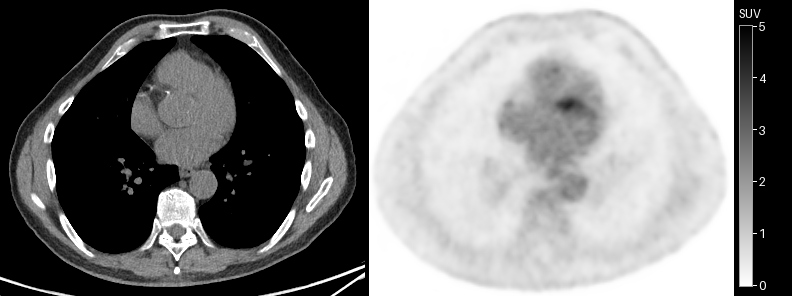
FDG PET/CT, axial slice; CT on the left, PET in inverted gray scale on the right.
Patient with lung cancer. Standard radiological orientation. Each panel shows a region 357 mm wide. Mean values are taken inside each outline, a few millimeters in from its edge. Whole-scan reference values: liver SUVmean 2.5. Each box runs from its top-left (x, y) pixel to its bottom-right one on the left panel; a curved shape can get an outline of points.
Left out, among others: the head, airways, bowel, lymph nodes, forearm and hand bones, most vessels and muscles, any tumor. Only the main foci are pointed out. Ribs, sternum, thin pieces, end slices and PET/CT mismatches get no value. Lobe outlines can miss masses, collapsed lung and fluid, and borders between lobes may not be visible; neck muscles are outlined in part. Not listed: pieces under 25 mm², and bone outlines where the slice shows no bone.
Chest.
The left lower lobe is at (200, 103) to (305, 247), SUVmean about 0.6, well below the liver. The right lower lobe is at (53, 141) to (177, 253), SUVmean about 0.6, well below the liver. Right middle lobe (52, 40) to (174, 159): SUVmean about 0.4, well below the liver. Left upper lobe outline (195, 35) (229, 37) (246, 44) (282, 80) (293, 102) (278, 105) (264, 114) (245, 137) (229, 145) (240, 114) (238, 94) (221, 64) (193, 42): SUVmean about 0.4, well below the liver. Right upper lobe at (137, 38) to (174, 46). Myocardium, (194, 73) to (237, 134), SUVmean about 2.4, similar to the liver. Left atrium (155, 123) to (216, 165): SUVmean about 2.2, similar to the liver. The right atrium is at (126, 90) to (159, 137), SUVmean about 1.9, below the liver. The left ventricle is at (192, 105) to (213, 127). Right ventricle, (157, 51) to (212, 95), SUVmean about 1.9, below the liver. Aorta (158, 95) to (186, 125) and (189, 171) to (217, 199): SUVmean about 2.1, below the liver. Left deep back muscles (182, 249) to (227, 271): SUVmean about 0.8. The right deep back muscles are at (135, 249) to (171, 272), SUVmean about 0.8. Left scapula at (306, 177) to (332, 211). Right scapula at (32, 194) to (43, 208). The sternum is at (162, 22) to (206, 36). The vertebrae (parts of three levels) are at (157, 189) to (193, 215) and (184, 231) to (193, 238) and (160, 234) to (169, 238) and (159, 239) to (196, 258) and (174, 267) to (179, 273). The right ribs are at (102, 49) to (122, 69) and (58, 99) to (71, 115) and (44, 125) to (52, 143) and (47, 162) to (55, 191) and outline (62, 217) (66, 219) (85, 248) (93, 256) (86, 254) (69, 237) (61, 222) and (143, 219) to (159, 248). The left ribs are at (251, 41) to (280, 76) and (296, 103) to (306, 120) and (305, 132) to (314, 148) and (301, 164) to (310, 190) and (259, 213) to (292, 252) and (194, 219) to (211, 245).